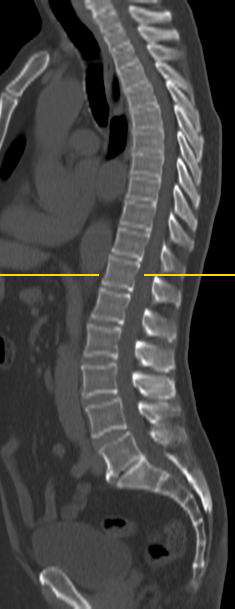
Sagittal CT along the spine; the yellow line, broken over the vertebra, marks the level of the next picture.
The slice is at T12.
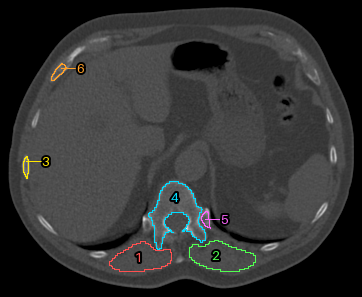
Axial CT, bone window.
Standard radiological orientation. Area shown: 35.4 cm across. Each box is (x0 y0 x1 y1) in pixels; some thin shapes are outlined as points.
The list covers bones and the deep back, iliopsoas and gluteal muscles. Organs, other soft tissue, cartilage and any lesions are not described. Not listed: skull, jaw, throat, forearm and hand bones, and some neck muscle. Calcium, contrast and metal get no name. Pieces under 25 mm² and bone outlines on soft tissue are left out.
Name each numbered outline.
1: right paraspinal muscles
2: left paraspinal muscles
3: right rib 9
4: T12
5: left rib 12
6: right rib 7
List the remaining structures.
Part of T11: (165 235 173 242) and (176 255 182 262)
Left rib 7: (310 74 319 84)
Left rib 8: (326 110 332 123)
Left rib 9: (330 147 336 163)
Left rib 10: (313 203 327 221)
Left rib 11: (261 243 278 250)
Right rib 8: (32 112 39 127)
Right rib 10: (40 217 55 233)
Right rib 11: (91 252 107 257)
Right rib 12: (143 217 151 231)